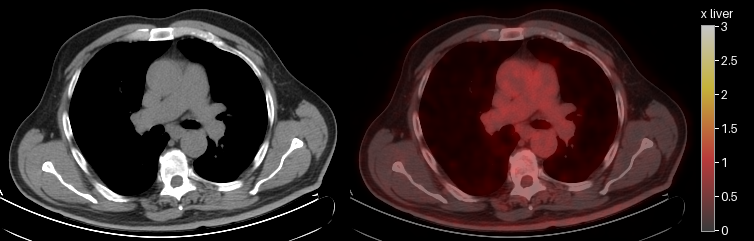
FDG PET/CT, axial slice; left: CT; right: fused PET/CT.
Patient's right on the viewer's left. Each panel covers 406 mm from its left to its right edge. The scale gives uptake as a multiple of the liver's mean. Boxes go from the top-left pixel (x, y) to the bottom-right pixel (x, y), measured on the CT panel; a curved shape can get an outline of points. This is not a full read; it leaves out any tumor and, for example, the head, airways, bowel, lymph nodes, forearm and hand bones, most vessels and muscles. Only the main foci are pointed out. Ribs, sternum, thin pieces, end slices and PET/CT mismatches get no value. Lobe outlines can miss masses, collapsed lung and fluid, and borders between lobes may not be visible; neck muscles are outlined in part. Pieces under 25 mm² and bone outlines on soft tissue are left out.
The slice passes through the chest.
Outlined structures:
Left lower lobe: (194, 137) to (257, 181); mean uptake 0.3 times the liver's
Right lower lobe: (92, 134) to (168, 195); mean uptake 0.3 times the liver's
Left upper lobe: (178, 40) to (266, 145); mean uptake 0.2 times the liver's
Right upper lobe: (70, 41) to (169, 165); mean uptake 0.2 times the liver's
Aorta: (147, 61) to (179, 94) and (180, 130) to (206, 157); mean uptake 0.7 times the liver's
Pulmonary artery: outline (190, 66) (195, 66) (204, 73) (204, 102) (211, 116) (222, 125) (222, 132) (214, 135) (189, 108) (173, 118) (142, 126) (142, 115) (179, 88); mean uptake 0.8 times the liver's
Left deep back muscles: (183, 192) to (209, 206); mean uptake 0.4 times the liver's
Right deep back muscles: (147, 196) to (175, 211); mean uptake 0.4 times the liver's
Left scapula: outline (294, 139) (300, 140) (302, 145) (293, 149) (284, 158) (280, 168) (272, 176) (263, 181) (254, 193) (251, 192) (259, 181) (267, 178) (277, 169) (282, 157) (288, 151)
Right scapula: outline (46, 162) (52, 164) (55, 171) (65, 183) (81, 193) (90, 195) (95, 202) (66, 186) (53, 173) (43, 170) (42, 166)
Sternum: (148, 28) to (174, 40)
Vertebra: (161, 152) to (201, 198)
Right ribs: (68, 70) to (78, 97) and (63, 114) to (71, 140) and (73, 150) to (86, 172) and (97, 184) to (127, 201)
Left ribs: (233, 50) to (260, 76) and (266, 92) to (273, 122) and (254, 143) to (267, 168) and (189, 169) to (205, 182) and (214, 181) to (240, 190)